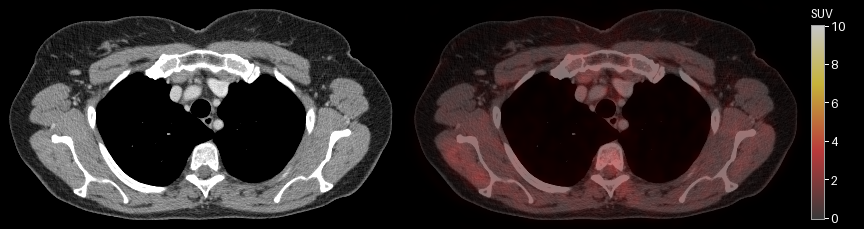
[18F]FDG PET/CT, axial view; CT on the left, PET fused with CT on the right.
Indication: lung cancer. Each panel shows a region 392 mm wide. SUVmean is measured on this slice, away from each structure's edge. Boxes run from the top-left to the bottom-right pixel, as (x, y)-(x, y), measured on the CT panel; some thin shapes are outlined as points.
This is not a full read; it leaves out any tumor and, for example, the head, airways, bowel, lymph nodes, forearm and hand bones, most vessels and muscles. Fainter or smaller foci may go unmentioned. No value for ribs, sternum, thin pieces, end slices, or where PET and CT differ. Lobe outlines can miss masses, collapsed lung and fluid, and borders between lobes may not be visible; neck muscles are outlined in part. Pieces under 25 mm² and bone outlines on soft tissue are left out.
Thoracic level.
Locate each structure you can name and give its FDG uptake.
Structures:
Upper lobe of the left lung: (214, 76)-(304, 181); mean SUV 0.3
Upper lobe of the right lung: (97, 74)-(212, 186); mean SUV 0.3
Left paraspinal muscles: (211, 184)-(238, 201); mean SUV 1.5
Right paraspinal muscles: (171, 184)-(201, 201); mean SUV 1.1
Left scapula: outline (343, 129) (349, 130) (349, 134) (334, 143) (331, 155) (322, 168) (323, 178) (332, 186) (322, 191) (316, 178) (299, 179) (291, 182) (277, 201) (277, 195) (288, 182) (296, 176) (306, 178) (310, 175) (325, 158) (331, 134)
Right scapula: outline (53, 135) (68, 136) (81, 165) (95, 179) (101, 177) (112, 181) (123, 192) (126, 201) (114, 185) (109, 182) (100, 183) (95, 179) (88, 183) (84, 195) (76, 193) (74, 190) (84, 183) (84, 175) (70, 148) (62, 142) (54, 142)
Sternum: (175, 50)-(227, 70)
Vertebra: (191, 143)-(218, 169) and (186, 176)-(222, 196); mean SUV 1.9
Right ribs: (146, 59)-(162, 78) and (109, 71)-(129, 89) and (88, 107)-(95, 126) and outline (100, 143) (126, 176) (139, 184) (162, 189) (145, 192) (128, 186) (109, 167) (100, 149)
Left ribs: (245, 65)-(259, 82) and (276, 71)-(293, 90) and (307, 110)-(313, 132)